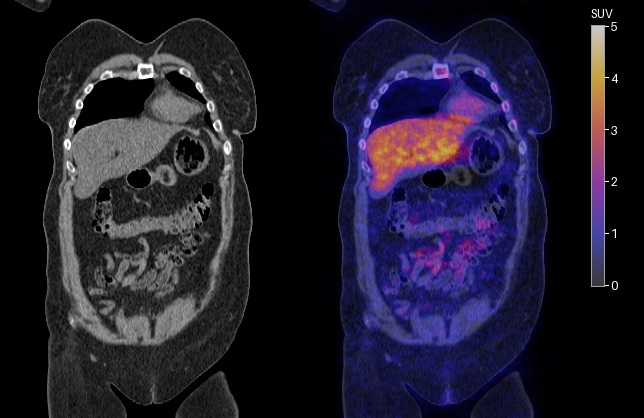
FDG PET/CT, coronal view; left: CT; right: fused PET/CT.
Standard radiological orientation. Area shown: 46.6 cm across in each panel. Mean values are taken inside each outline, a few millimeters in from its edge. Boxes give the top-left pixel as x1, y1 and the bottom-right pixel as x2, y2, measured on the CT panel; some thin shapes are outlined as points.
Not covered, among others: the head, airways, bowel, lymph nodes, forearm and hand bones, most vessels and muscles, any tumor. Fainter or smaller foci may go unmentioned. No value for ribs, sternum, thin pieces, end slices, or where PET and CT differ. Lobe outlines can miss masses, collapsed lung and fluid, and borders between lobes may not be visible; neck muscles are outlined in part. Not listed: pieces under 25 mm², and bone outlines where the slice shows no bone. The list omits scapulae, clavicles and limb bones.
The plane lies in the front part of the trunk.
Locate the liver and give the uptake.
At x1=71 y1=118 x2=181 y2=198; SUVmean about 2.9.
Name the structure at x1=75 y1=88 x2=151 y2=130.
Right middle lobe, SUVmean about 0.5, well below the liver.
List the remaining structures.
Right ventricle: x1=151 y1=92 x2=192 y2=121; SUVmean about 1.8, below the liver
Right upper lobe: x1=92 y1=79 x2=152 y2=93; SUVmean about 0.7, well below the liver
Right ribs: x1=101 y1=71 x2=111 y2=80 and x1=85 y1=84 x2=93 y2=93 and x1=76 y1=99 x2=82 y2=108 and x1=69 y1=118 x2=75 y2=126 and x1=65 y1=139 x2=69 y2=149 and x1=67 y1=161 x2=73 y2=170
Left upper lobe: outline 174,73 192,82 195,91 203,100 198,100 195,96 188,95 177,89 177,86 167,78 167,75 173,75 and x1=204 y1=112 x2=209 y2=123
Sternum: x1=137 y1=64 x2=152 y2=78
Stomach: x1=126 y1=135 x2=207 y2=188; SUVmean about 0.5, well below the liver
Left ribs: x1=180 y1=69 x2=189 y2=78 and x1=196 y1=82 x2=201 y2=93 and x1=207 y1=101 x2=212 y2=110 and x1=212 y1=120 x2=220 y2=130 and x1=224 y1=141 x2=229 y2=153